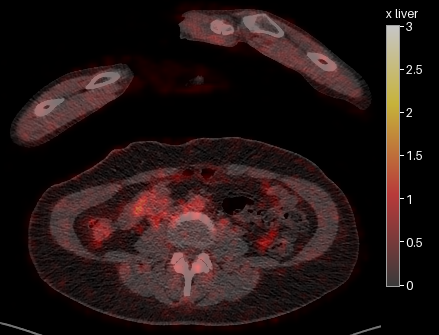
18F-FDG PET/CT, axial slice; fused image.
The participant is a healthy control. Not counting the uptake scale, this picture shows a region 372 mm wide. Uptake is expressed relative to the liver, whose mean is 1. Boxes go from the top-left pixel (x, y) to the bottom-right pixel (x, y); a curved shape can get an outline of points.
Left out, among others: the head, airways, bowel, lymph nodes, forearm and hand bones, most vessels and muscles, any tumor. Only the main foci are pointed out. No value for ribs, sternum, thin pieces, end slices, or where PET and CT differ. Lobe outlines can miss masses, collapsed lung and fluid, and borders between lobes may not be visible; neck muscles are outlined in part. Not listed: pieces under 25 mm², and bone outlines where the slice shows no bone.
Abdomen.
Outlined structures:
- Aorta: (187, 195) to (204, 211); mean uptake 0.9 times the liver's
- Left deep back muscles: (195, 264) to (254, 303); mean uptake 0.2 times the liver's
- Right deep back muscles: (123, 264) to (180, 302); mean uptake 0.2 times the liver's
- Left psoas: (215, 221) to (245, 255); mean uptake 0.2 times the liver's
- Right psoas: (137, 223) to (165, 254); mean uptake 0.2 times the liver's
- Vertebrae (parts of two levels): (180, 213) to (210, 225) and (171, 253) to (182, 263) and (198, 253) to (211, 268) and outline (181, 258) (184, 263) (187, 263) (189, 272) (192, 264) (198, 259) (208, 269) (208, 271) (193, 273) (188, 295) (184, 294) (186, 280) (183, 273) (175, 271) (175, 264)